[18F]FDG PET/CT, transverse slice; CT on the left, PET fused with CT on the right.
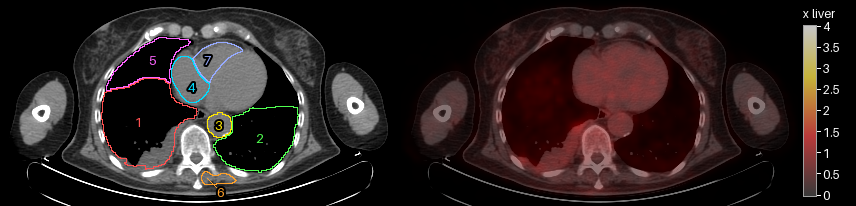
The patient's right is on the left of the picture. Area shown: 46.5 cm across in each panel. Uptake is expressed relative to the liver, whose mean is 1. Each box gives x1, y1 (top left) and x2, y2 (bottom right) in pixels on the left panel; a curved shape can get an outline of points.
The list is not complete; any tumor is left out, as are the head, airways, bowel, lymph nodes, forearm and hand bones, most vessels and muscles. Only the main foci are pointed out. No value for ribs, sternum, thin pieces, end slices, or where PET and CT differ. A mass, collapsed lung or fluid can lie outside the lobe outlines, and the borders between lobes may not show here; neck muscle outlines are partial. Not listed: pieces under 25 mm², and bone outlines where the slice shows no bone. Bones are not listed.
Chest.
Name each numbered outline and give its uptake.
1: lower lobe of the right lung, about 0.5 x liver
2: lower lobe of the left lung, about 0.3 x liver
3: aorta, about 0.7 x liver
4: right atrium, about 0.7 x liver
5: middle lobe of the right lung, about 0.3 x liver
6: left paraspinal muscles, about 0.3 x liver
7: right ventricle, about 0.7 x liver
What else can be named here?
Upper lobe of the left lung: x1=253 y1=48 x2=298 y2=107; about 0.2 x liver
Heart muscle: outline 243,51 252,52 261,59 266,69 267,81 262,96 253,106 242,111 231,111 224,105 242,105 257,92 261,82 261,71 257,62 249,56 242,57 217,82 213,90 210,83 229,58
Left atrium: x1=210 y1=94 x2=221 y2=104
Left ventricle: x1=214 y1=57 x2=260 y2=105; about 0.7 x liver
IVC: x1=176 y1=90 x2=199 y2=105
Right paraspinal muscles: x1=160 y1=171 x2=193 y2=184